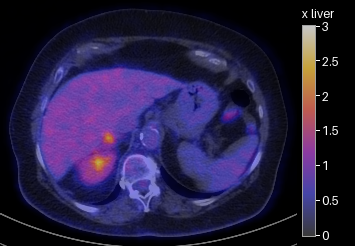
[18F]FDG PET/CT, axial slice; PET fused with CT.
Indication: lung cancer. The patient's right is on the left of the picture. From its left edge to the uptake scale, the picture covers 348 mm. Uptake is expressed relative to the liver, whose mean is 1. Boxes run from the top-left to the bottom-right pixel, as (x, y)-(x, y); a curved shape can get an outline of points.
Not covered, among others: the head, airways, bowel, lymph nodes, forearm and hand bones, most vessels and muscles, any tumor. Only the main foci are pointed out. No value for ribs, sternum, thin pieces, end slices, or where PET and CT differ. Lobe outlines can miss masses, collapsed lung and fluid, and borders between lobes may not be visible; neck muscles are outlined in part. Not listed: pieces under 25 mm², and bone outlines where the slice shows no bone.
Level of the lung bases and upper abdomen.
[{"structure": "right adrenal gland", "location": "(108, 134)-(120, 147)"}, {"structure": "right kidney", "location": "(80, 150)-(115, 183)", "uptake": "mean uptake 1.6 times the liver's"}, {"structure": "liver", "location": "(40, 68)-(181, 179)", "uptake": "mean uptake on this slice 1.0 times the whole liver's mean outside the focus"}, {"structure": "left lower lobe", "location": "outline (162, 170) (181, 187) (191, 192) (208, 194) (208, 196) (187, 196) (174, 190) (164, 178)"}, {"structure": "right lower lobe", "location": "(101, 187)-(118, 202)"}, {"structure": "spleen", "location": "(177, 136)-(258, 191)", "uptake": "mean uptake 0.6 times the liver's"}, {"structure": "stomach", "location": "(164, 82)-(218, 137)", "uptake": "mean uptake 0.6 times the liver's"}, {"structure": "aorta", "location": "(140, 127)-(161, 147)", "uptake": "mean uptake 0.7 times the liver's"}, {"structure": "inferior vena cava", "location": "(116, 116)-(136, 132)", "uptake": "mean uptake 0.8 times the liver's"}, {"structure": "left deep back muscles", "location": "(151, 194)-(189, 214)", "uptake": "mean uptake 0.3 times the liver's"}, {"structure": "right deep back muscles", "location": "(102, 200)-(141, 222)", "uptake": "mean uptake 0.4 times the liver's"}, {"structure": "vertebrae (parts of two levels)", "location": "(122, 155)-(158, 194) and outline (154, 189) (158, 194) (153, 195) (149, 199) (147, 211) (144, 210) (144, 205) (141, 201) (130, 196) (132, 194) (145, 196)", "uptake": "mean uptake 0.7 times the liver's"}, {"structure": "right ribs", "location": "(54, 69)-(62, 81) and (41, 99)-(46, 110) and (36, 145)-(44, 168) and (74, 202)-(97, 211)"}, {"structure": "left ribs", "location": "(259, 106)-(262, 117) and (250, 151)-(261, 171) and (193, 197)-(215, 205)"}]
Increased uptake in or close to the right kidney lies at (95, 158)-(103, 168); peak uptake 2.6 times the liver's mean.
Focal uptake over the liver, at (106, 136)-(111, 139): peak uptake 2.2 times the liver's mean.